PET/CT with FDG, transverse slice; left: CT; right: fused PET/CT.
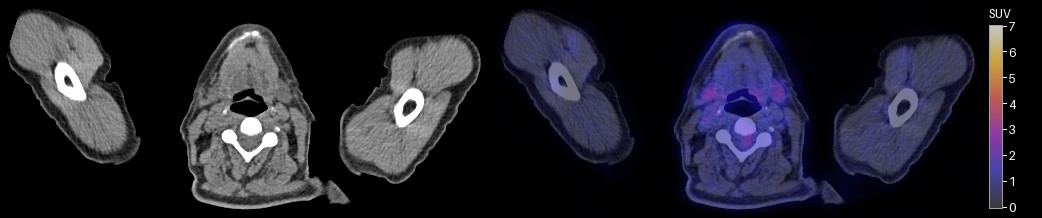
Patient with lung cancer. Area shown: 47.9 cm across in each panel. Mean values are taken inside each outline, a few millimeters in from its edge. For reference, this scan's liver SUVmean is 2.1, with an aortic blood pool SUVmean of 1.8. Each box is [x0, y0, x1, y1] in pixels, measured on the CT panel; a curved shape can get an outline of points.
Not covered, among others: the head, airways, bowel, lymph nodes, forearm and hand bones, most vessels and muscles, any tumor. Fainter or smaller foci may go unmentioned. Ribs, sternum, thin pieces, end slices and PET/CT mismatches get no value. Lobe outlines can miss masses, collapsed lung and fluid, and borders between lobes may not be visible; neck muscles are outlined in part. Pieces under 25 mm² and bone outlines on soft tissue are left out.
The slice passes through the middle of the neck.
[{"structure": "left humerus", "location": "[394, 88, 423, 127]", "uptake": "mean SUV 0.4"}, {"structure": "right humerus", "location": "[55, 62, 85, 101]", "uptake": "mean SUV 0.4"}, {"structure": "cervical vertebrae (parts of two levels)", "location": "[241, 118, 260, 134] and [222, 131, 234, 140] and [264, 134, 275, 137] and outline 273,137 277,140 277,144 271,147 267,145 253,154 249,160 245,160 234,145 226,142 227,138 234,138 242,151 252,152 262,144 264,138"}]